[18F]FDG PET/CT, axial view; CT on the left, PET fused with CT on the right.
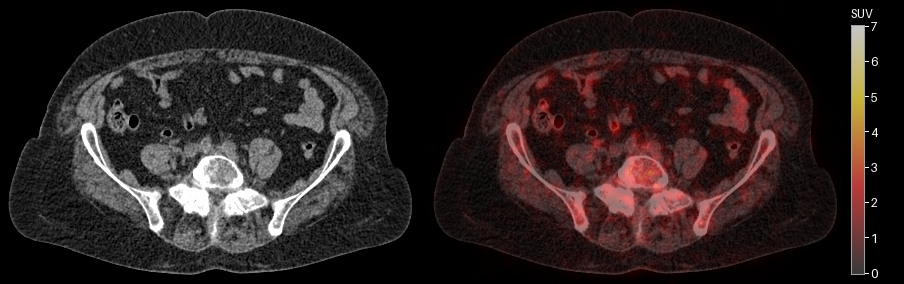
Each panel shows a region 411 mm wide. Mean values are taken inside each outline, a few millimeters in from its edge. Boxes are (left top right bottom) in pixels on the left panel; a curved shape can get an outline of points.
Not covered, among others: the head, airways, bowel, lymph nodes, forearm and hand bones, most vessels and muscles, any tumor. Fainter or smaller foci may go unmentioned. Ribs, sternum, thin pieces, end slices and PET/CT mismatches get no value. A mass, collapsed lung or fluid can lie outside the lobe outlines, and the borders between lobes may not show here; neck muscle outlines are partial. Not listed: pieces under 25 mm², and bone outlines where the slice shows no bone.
Pelvic level.
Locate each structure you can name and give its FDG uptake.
[{"structure": "left common iliac artery", "location": "(224 141 237 149)"}, {"structure": "right common iliac artery", "location": "(198 136 211 148)"}, {"structure": "left iliac vein", "location": "(202 146 240 162)"}, {"structure": "right common iliac vein", "location": "(182 143 198 159)"}, {"structure": "left deep back muscles", "location": "(221 220 265 251)", "uptake": "SUVmean about 0.7"}, {"structure": "right deep back muscles", "location": "(169 215 209 249)", "uptake": "SUVmean about 0.7"}, {"structure": "left gluteus medius", "location": "outline 347,152 351,152 354,158 354,174 345,195 302,226 287,228 287,217 293,207 323,183", "uptake": "SUVmean about 0.7"}, {"structure": "right gluteus medius", "location": "outline 76,144 80,144 107,180 140,206 143,213 141,223 84,194 75,185 72,152", "uptake": "SUVmean about 0.7"}, {"structure": "left psoas", "location": "(249 138 278 177)", "uptake": "SUVmean about 0.7"}, {"structure": "left iliopsoas", "location": "(282 167 320 194)"}, {"structure": "left iliacus", "location": "(324 144 331 160)"}, {"structure": "right psoas", "location": "(142 144 175 174)", "uptake": "SUVmean about 0.8"}, {"structure": "right iliacus", "location": "(121 170 141 186)"}, {"structure": "left ilium", "location": "outline 342,129 350,137 347,150 321,182 296,201 285,215 281,233 273,236 268,226 274,216 274,203 298,194 316,181 333,150 336,132", "uptake": "SUVmean about 1.5"}, {"structure": "right ilium", "location": "outline 85,122 92,123 101,156 113,173 131,188 158,195 155,205 163,221 158,233 151,230 139,201 108,176 88,153 81,134", "uptake": "SUVmean about 1.5"}, {"structure": "sacrum", "location": "(227 189 267 211) and (168 185 206 205)", "uptake": "SUVmean about 1.6"}, {"structure": "vertebra", "location": "(193 155 242 188) and (191 201 207 216) and (225 203 241 216)", "uptake": "SUVmean about 2.2"}]